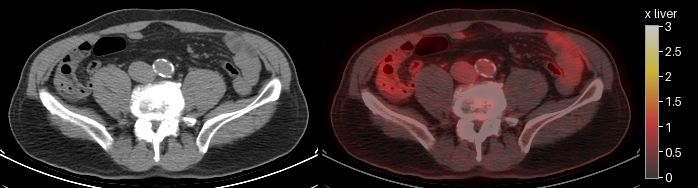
[18F]FDG PET/CT, transverse slice; left: CT; right: fused PET/CT.
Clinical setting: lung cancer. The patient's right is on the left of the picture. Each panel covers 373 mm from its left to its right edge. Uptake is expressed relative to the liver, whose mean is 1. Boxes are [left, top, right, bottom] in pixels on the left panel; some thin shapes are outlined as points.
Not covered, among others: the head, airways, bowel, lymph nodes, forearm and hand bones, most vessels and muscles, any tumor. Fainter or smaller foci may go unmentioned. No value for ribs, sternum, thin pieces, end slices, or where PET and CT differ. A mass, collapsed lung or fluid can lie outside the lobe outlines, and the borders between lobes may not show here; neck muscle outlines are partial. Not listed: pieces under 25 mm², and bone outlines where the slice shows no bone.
The slice passes through the pelvis.
On this slice:
Aorta: [158, 59, 169, 73]
Left common iliac artery: [165, 67, 172, 76]
Inferior vena cava: [129, 61, 151, 80]
Left deep back muscles: [163, 136, 198, 168]; mean uptake 0.2 times the liver's
Right deep back muscles: [112, 136, 151, 168]; mean uptake 0.3 times the liver's
Left gluteus medius: [212, 103, 274, 144]; mean uptake 0.2 times the liver's
Right gluteus medius: [46, 115, 90, 140]
Left psoas: [183, 71, 222, 110]; mean uptake 0.2 times the liver's
Left iliacus: outline 245,98 253,98 241,107 216,115 210,114 220,106
Right psoas: [92, 68, 130, 116]; mean uptake 0.3 times the liver's
Right iliacus: [69, 107, 95, 116]
Left ilium: outline 275,79 280,84 276,99 221,125 212,134 206,150 200,151 196,140 209,120 245,108; mean uptake 0.3 times the liver's
Right ilium: outline 42,91 70,112 101,125 112,139 110,145 105,149 81,126 52,113 40,98; mean uptake 0.4 times the liver's
Vertebrae (parts of two levels): [132, 89, 175, 115] and outline 177,103 180,104 181,107 173,116 177,121 174,134 172,133 171,127 164,122 166,120 165,118 155,117 170,115 and [184, 118, 190, 122] and [136, 121, 147, 135] and outline 145,126 154,134 161,126 166,126 169,130 169,133 158,142 157,159 155,159 156,152 153,141 140,136